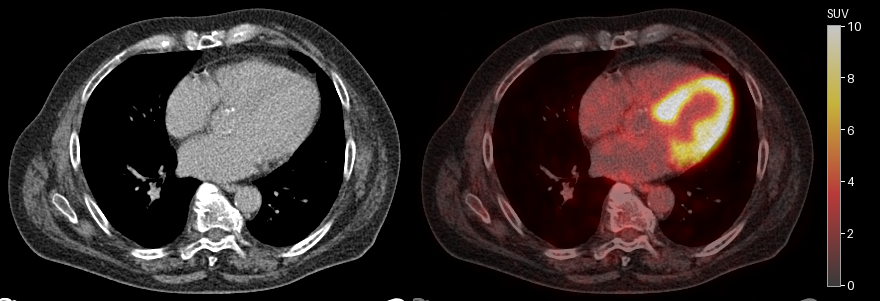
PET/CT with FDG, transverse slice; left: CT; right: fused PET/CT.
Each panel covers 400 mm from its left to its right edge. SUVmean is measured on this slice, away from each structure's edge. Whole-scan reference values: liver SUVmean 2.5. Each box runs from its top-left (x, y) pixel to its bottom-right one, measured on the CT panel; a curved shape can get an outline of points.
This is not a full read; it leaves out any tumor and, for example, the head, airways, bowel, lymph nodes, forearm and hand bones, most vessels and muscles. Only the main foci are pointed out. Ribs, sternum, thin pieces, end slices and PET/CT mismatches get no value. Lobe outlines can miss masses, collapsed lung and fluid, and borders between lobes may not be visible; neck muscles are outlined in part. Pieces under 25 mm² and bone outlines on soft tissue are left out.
The slice passes through the chest.
Anatomy and uptake:
- Left lower lobe: (247, 125) to (344, 246); SUVmean about 0.6, well below the liver
- Right lower lobe: (81, 139) to (198, 247); SUVmean about 0.7, well below the liver
- Right middle lobe: (81, 51) to (200, 150); SUVmean about 0.5, well below the liver
- Left upper lobe: outline (292, 53) (303, 54) (323, 71) (331, 81) (341, 107) (341, 124) (325, 130) (312, 143) (298, 150) (319, 121) (322, 96) (316, 73); SUVmean about 0.6, well below the liver
- Myocardium: outline (292, 73) (301, 74) (317, 85) (320, 93) (317, 120) (306, 140) (291, 155) (272, 163) (259, 163) (261, 157) (286, 145) (304, 126) (312, 109) (312, 91) (300, 81) (290, 81) (271, 93) (266, 103) (252, 115) (239, 115) (233, 110) (268, 82); SUVmean about 9.7, well above the liver
- Left atrium: (181, 136) to (258, 181); SUVmean about 1.9, below the liver
- Right atrium: (164, 76) to (215, 138); SUVmean about 2.1, below the liver
- Left ventricle: (227, 82) to (312, 158); SUVmean about 4.8, above the liver
- Right ventricle: (205, 59) to (291, 109); SUVmean about 2.0, below the liver
- Aorta: (235, 187) to (261, 212) and (211, 117) to (218, 127); SUVmean about 1.8, below the liver
- Left deep back muscles: (219, 253) to (269, 272); SUVmean about 0.6
- Right deep back muscles: (158, 254) to (206, 272); SUVmean about 0.8
- Right scapula: (53, 194) to (76, 221); SUVmean about 1.1
- Sternum: (190, 32) to (222, 48)
- Vertebrae (parts of two levels): (196, 185) to (238, 232) and (181, 238) to (244, 258) and (208, 256) to (217, 264); SUVmean about 1.9
- Right ribs: outline (108, 62) (110, 62) (109, 72) (95, 85) (86, 100) (82, 100) (82, 94) (88, 82) and (70, 133) to (80, 169) and outline (85, 197) (90, 199) (103, 214) (107, 221) (107, 230) (110, 235) (94, 220) (93, 214) (88, 209) and (133, 248) to (167, 258)
- Left ribs: (333, 74) to (349, 109) and (344, 139) to (354, 180) and outline (327, 224) (329, 226) (323, 235) (303, 252) (286, 257) (279, 255) (291, 250) (299, 242) (311, 238) and (236, 225) to (240, 236)